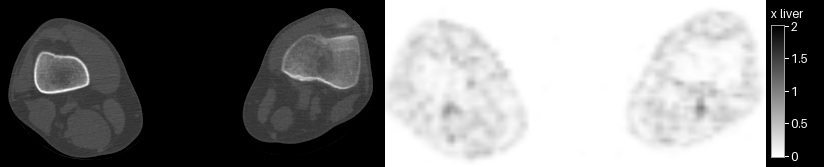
[18F]FDG PET/CT, transverse slice (bone window); left: CT; right: PET, darker meaning more uptake.
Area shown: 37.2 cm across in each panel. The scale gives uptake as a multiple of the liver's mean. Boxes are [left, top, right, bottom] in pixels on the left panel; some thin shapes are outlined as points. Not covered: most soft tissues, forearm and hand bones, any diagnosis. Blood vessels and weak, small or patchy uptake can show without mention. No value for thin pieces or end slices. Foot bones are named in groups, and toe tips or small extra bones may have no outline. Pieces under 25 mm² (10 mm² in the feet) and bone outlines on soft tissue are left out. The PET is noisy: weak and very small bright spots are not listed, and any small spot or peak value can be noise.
The slice passes through the thighs.
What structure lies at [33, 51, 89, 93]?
Right femur, mean uptake 0.1 times the liver's.
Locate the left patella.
At [335, 21, 349, 27].
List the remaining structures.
Left femur: [281, 33, 360, 89]; mean uptake 0.1 times the liver's